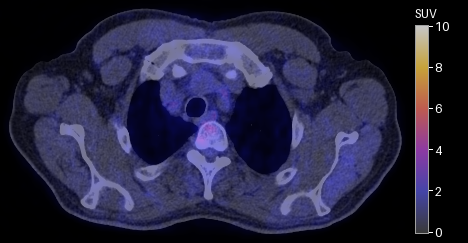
PET/CT with FDG, transverse slice; fused image.
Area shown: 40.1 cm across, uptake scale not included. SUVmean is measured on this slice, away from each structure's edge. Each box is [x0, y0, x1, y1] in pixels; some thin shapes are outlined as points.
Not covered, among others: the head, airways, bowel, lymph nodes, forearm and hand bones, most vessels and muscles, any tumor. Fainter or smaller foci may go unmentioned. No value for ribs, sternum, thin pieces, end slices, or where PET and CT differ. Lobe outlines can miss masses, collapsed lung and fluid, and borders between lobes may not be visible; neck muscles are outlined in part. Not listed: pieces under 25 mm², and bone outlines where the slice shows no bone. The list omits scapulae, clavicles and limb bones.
Chest.
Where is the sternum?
At [178, 38, 233, 64].
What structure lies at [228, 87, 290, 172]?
Upper lobe of the left lung, mean SUV 0.6.
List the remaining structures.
Left paraspinal muscles: [214, 170, 245, 198]; mean SUV 0.8
Left ribs: [243, 48, 271, 87] and [292, 116, 302, 147] and [275, 168, 294, 183]
Right ribs: [140, 45, 163, 81] and [118, 128, 131, 152] and [137, 162, 163, 180]
Upper lobe of the right lung: [127, 81, 190, 163]; mean SUV 0.7
Right paraspinal muscles: [167, 167, 202, 197]; mean SUV 1.1
Vertebra: [195, 121, 226, 151] and outline 191,152 199,153 209,164 218,158 230,159 230,163 221,166 211,178 210,198 204,197 206,187 203,173 187,158; mean SUV 2.2